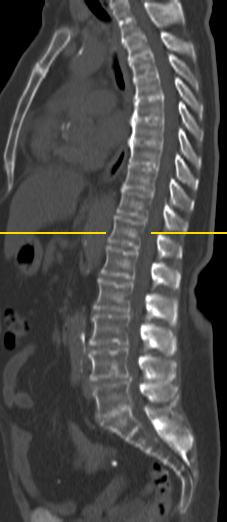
The yellow line on this side view shows where the following axial slice lies.
The slice is at T12.
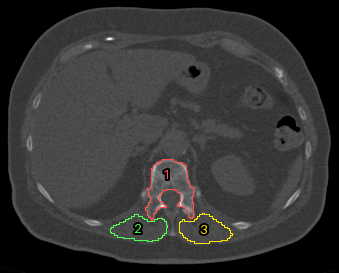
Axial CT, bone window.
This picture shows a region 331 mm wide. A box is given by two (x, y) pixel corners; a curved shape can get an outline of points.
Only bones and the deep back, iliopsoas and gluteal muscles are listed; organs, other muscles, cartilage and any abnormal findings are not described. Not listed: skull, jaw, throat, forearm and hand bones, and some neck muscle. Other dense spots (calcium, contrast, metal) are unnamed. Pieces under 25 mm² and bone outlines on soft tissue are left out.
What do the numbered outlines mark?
1: T12 vertebra
2: right deep back muscles
3: left deep back muscles
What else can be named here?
Left 7th rib: (276, 68)-(286, 83)
Left 8th rib: (299, 107)-(306, 118)
Left 9th rib: (307, 141)-(310, 156)
Left 10th rib: (284, 188)-(299, 207)
Left 11th rib: (233, 222)-(250, 227)
Right 8th rib: (33, 93)-(41, 107)
Right 9th rib: (26, 134)-(32, 150)
Right 10th rib: (37, 182)-(52, 201)
Right 11th rib: (83, 219)-(99, 224)
Right 12th rib: (142, 191)-(146, 198)